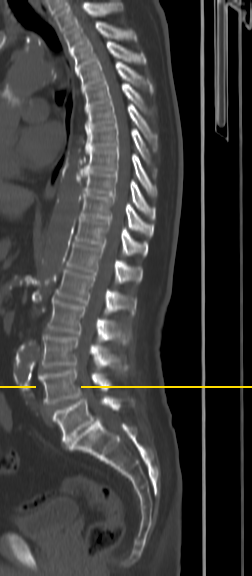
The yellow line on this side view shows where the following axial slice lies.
The line runs through the body of L4.
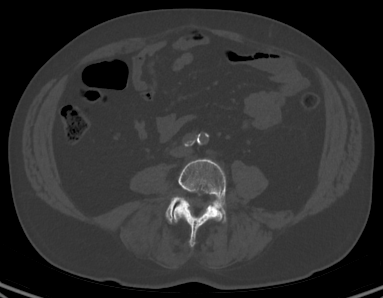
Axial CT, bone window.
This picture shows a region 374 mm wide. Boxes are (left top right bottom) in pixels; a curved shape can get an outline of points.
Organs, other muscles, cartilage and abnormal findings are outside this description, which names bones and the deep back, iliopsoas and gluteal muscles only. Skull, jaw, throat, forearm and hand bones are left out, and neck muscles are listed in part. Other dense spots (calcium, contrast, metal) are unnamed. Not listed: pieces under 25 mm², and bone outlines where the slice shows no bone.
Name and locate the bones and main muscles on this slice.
Labeled structures:
L4 vertebra: (172 159 225 246)
Part of L5: (166 199 177 220)
Left deep back muscles: (201 217 266 266)
Right deep back muscles: (124 211 186 265)
Left psoas: (232 163 263 200)
Right psoas: (133 165 169 193)